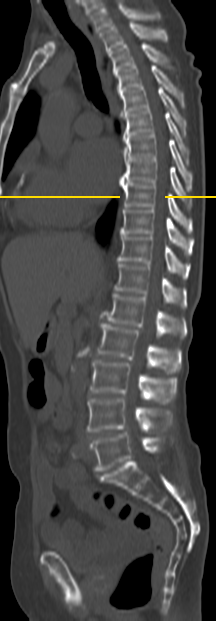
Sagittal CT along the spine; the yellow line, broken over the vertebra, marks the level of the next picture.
Level: T9.
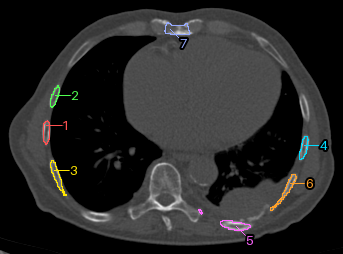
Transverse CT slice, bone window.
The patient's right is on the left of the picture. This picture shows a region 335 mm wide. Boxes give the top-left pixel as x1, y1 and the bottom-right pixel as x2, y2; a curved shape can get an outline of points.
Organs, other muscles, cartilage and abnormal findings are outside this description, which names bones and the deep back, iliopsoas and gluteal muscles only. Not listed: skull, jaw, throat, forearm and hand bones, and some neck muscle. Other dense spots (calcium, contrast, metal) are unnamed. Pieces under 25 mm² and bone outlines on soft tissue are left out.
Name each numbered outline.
1: right rib 7
2: right rib 6
3: right rib 8
4: left rib 7
5: left rib 9
6: left rib 8
7: sternum
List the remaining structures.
Part of T8: x1=162 y1=216 x2=170 y2=227
T9: outline 162,162 170,163 178,171 179,196 198,211 196,221 191,221 178,209 150,209 131,218 131,210 150,196 151,171 154,165
Left rib 5: x1=260 y1=40 x2=287 y2=67
Left rib 6: x1=300 y1=94 x2=309 y2=121
Right rib 5: x1=68 y1=42 x2=89 y2=66
Right rib 9: x1=83 y1=211 x2=112 y2=221
Left paraspinal muscles: x1=171 y1=214 x2=213 y2=233
Right paraspinal muscles: x1=120 y1=213 x2=161 y2=230